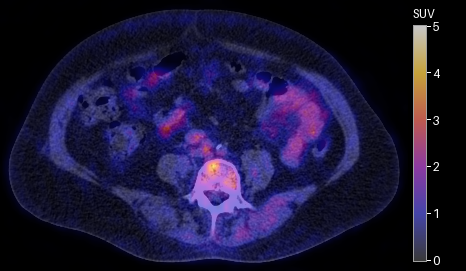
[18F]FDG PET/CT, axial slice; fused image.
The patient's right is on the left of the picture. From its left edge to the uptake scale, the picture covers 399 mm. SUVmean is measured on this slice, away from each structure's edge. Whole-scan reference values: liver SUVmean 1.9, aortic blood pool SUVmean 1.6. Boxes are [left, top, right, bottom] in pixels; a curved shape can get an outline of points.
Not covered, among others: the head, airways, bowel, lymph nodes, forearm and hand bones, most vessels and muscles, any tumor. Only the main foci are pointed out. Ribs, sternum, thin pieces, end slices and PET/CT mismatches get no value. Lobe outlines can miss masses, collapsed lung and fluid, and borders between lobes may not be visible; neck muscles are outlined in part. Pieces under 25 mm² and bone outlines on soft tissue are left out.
The slice passes through the abdomen.
[{"structure": "left common iliac artery", "location": "[217, 144, 226, 154]"}, {"structure": "right common iliac artery", "location": "[201, 139, 213, 149]"}, {"structure": "left common iliac vein", "location": "[206, 152, 213, 157]"}, {"structure": "right common iliac vein", "location": "[195, 149, 203, 155]"}, {"structure": "left deep back muscles", "location": "[220, 204, 286, 245]", "uptake": "SUVmean 1.3"}, {"structure": "right deep back muscles", "location": "[143, 204, 208, 242]", "uptake": "SUVmean 0.7"}, {"structure": "left psoas", "location": "[243, 150, 271, 191]", "uptake": "SUVmean 0.9"}, {"structure": "right psoas", "location": "[160, 155, 191, 185]", "uptake": "SUVmean 0.8"}, {"structure": "vertebra", "location": "[184, 159, 251, 229]", "uptake": "SUVmean 2.3"}]